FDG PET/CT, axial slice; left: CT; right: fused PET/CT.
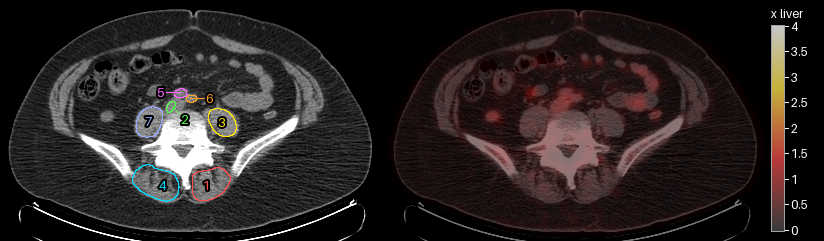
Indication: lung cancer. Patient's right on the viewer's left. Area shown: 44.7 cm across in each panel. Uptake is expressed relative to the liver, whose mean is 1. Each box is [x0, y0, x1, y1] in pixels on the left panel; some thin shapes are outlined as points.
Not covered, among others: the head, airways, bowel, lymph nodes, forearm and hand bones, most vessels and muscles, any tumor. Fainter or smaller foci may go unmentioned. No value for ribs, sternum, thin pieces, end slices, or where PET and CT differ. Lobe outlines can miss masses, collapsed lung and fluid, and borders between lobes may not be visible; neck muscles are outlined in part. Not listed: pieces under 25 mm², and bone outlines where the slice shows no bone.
Level of the iliac crests.
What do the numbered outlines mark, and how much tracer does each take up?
1: left deep back muscles, mean uptake 0.3 times the liver's
2: right common iliac vein
3: left psoas, mean uptake 0.2 times the liver's
4: right deep back muscles, mean uptake 0.3 times the liver's
5: right common iliac artery
6: left common iliac artery
7: right psoas, mean uptake 0.3 times the liver's
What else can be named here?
Left ilium: outline 289,120 296,120 291,131 257,151 238,174 233,170 232,167 244,148; mean uptake 0.4 times the liver's
Right ilium: outline 82,136 117,149 126,162 127,172 123,174 105,155 85,142; mean uptake 0.6 times the liver's
Vertebra: outline 167,122 194,128 202,126 207,139 223,147 220,152 201,155 202,159 190,168 188,188 183,186 183,178 178,172 161,163 170,153 169,149 179,158 186,158 194,149 193,144 173,143 156,154 141,148 155,142; mean uptake 0.5 times the liver's